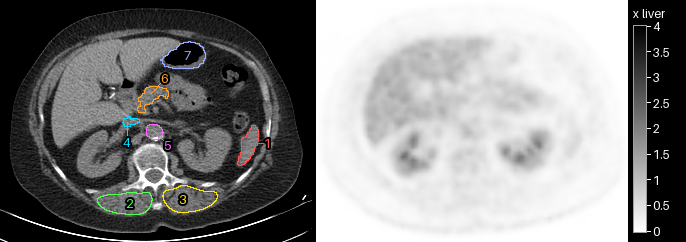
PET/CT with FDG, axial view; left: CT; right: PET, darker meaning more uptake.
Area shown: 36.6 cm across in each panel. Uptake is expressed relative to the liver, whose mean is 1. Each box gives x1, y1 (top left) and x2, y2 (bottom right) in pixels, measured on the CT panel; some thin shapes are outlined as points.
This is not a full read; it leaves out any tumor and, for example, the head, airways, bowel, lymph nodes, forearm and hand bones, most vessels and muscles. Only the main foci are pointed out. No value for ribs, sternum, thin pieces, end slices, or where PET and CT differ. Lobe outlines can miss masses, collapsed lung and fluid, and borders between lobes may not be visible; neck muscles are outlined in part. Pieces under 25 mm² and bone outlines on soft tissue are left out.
Abdominal level.
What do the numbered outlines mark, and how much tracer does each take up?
1: spleen
2: right deep back muscles, mean uptake 0.3 times the liver's
3: left deep back muscles, mean uptake 0.3 times the liver's
4: inferior vena cava
5: aorta, mean uptake 0.9 times the liver's
6: pancreas, mean uptake 0.7 times the liver's
7: stomach, mean uptake 0.4 times the liver's
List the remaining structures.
Left adrenal gland: x1=170 y1=120 x2=184 y2=126
Left kidney: x1=177 y1=128 x2=231 y2=172; mean uptake 1.3 times the liver's
Right kidney: x1=77 y1=131 x2=120 y2=177; mean uptake 1.4 times the liver's
Liver: x1=51 y1=37 x2=180 y2=147; mean uptake on this slice 1.1 times the whole liver's mean
Portal and splenic vein: x1=124 y1=100 x2=139 y2=108 and x1=155 y1=100 x2=168 y2=108
Left psoas: x1=171 y1=155 x2=177 y2=169
Right psoas: x1=128 y1=164 x2=134 y2=177
Vertebrae (parts of two levels): x1=125 y1=144 x2=186 y2=190 and x1=154 y1=204 x2=160 y2=208; mean uptake 0.6 times the liver's
Right ribs: x1=53 y1=164 x2=65 y2=179 and x1=86 y1=189 x2=95 y2=192
Left ribs: x1=267 y1=120 x2=270 y2=134 and x1=237 y1=168 x2=251 y2=181 and x1=202 y1=183 x2=214 y2=186
On PET there is increased uptake at x1=86 y1=153 x2=90 y2=158, in or next to the right kidney (peak uptake 2.2 times the liver's mean).